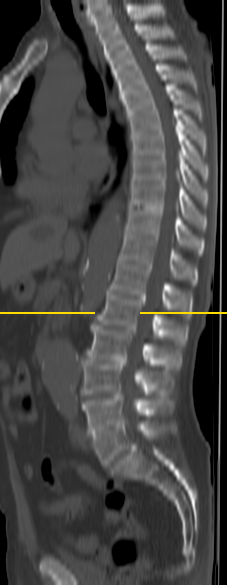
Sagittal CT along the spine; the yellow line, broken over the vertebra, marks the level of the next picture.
The line runs through the body of L1.
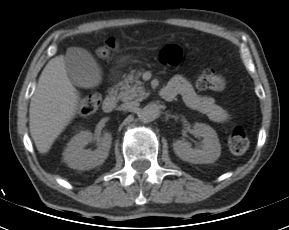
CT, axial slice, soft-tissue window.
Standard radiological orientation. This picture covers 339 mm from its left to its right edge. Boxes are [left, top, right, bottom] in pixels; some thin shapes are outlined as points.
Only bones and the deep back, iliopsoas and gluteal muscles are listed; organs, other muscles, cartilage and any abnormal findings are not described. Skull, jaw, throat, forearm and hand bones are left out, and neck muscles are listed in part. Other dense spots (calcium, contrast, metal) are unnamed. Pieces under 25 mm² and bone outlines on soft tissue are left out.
The part of T12 is at [136, 194, 145, 203] and [148, 177, 152, 181]. L1 vertebra at outline 138,127 146,128 154,134 157,141 156,163 161,168 177,171 179,174 166,174 158,183 146,172 151,161 137,158 130,163 134,173 129,177 128,183 123,185 118,177 105,180 105,176 124,167 125,134. The left 9th rib is at [256, 85, 264, 98]. Left 10th rib at [258, 129, 264, 146]. The left 11th rib is at [218, 172, 231, 180]. Right 9th rib: [25, 83, 34, 97]. Right 10th rib: [24, 134, 31, 151]. Right 11th rib: [56, 178, 70, 188]. The left deep back muscles are at [149, 177, 205, 203]. The right deep back muscles are at [81, 183, 135, 206]. Left psoas: [162, 143, 167, 160]. Right psoas at [116, 152, 120, 165].